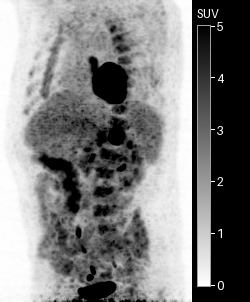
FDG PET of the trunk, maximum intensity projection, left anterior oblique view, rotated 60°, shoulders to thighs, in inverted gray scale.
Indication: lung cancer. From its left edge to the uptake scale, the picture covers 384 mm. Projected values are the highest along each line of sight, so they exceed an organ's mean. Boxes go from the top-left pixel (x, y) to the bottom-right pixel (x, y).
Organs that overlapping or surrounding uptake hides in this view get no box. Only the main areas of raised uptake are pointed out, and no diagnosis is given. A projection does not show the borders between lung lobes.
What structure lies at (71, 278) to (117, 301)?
Urinary bladder, peak above SUV 5, the top of the scale.
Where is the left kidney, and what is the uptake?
At (107, 129) to (147, 195); peak above SUV 5, the top of the scale.
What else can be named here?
Right kidney: (69, 121) to (114, 180); peak above SUV 5, the top of the scale
Liver: (21, 89) to (120, 171); projected value about SUV 3.0
Spleen: (112, 98) to (164, 168); projected value about SUV 2.8
An area of increased uptake lies over the spine, covering (107, 116) to (127, 145); peak above SUV 5, the top of the scale. An area of increased uptake lies in the chest, right of the midline, covering (87, 55) to (129, 105); peak above SUV 5, the top of the scale. Focal uptake in the region below the hip bones, left of the midline, at (107, 297) to (115, 301): peak above SUV 5, the top of the scale.
Further areas of uptake project over the abdomen or pelvis at (61, 173) to (82, 215), (38, 151) to (76, 176), (57, 227) to (68, 245), (99, 271) to (112, 279), (77, 153) to (91, 168) and (75, 226) to (82, 238); highest among them: peak above SUV 5, the top of the scale.